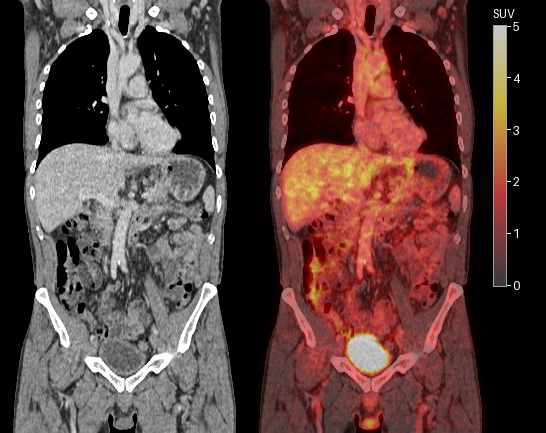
[18F]FDG PET/CT, coronal reformat; left: CT; right: fused PET/CT.
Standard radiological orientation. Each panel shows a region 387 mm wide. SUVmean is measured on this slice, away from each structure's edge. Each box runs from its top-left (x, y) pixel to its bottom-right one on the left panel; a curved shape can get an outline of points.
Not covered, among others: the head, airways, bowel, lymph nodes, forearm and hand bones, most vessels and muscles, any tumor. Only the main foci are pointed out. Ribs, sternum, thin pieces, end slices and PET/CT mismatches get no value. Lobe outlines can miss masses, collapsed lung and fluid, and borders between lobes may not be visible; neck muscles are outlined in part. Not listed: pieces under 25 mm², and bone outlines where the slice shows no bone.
The plane lies in the middle of the trunk.
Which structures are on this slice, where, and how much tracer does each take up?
[{"structure": "bladder", "location": "(99, 339) to (144, 374)", "uptake": "peak above the display maximum of SUV 5"}, {"structure": "liver", "location": "(35, 142) to (164, 231)", "uptake": "mean SUV 2.6"}, {"structure": "lower lobe of the left lung", "location": "(174, 116) to (213, 168)", "uptake": "mean SUV 0.4, well below the liver"}, {"structure": "lower lobe of the right lung", "location": "(37, 118) to (107, 164)", "uptake": "mean SUV 0.4, well below the liver"}, {"structure": "middle lobe of the right lung", "location": "(42, 96) to (107, 126)", "uptake": "mean SUV 0.5, well below the liver"}, {"structure": "upper lobe of the left lung", "location": "(137, 28) to (208, 128)", "uptake": "mean SUV 0.5, well below the liver"}, {"structure": "upper lobe of the right lung", "location": "(43, 30) to (108, 98)", "uptake": "mean SUV 0.4, well below the liver"}, {"structure": "pancreas", "location": "(145, 182) to (166, 201) and (93, 206) to (112, 226)", "uptake": "mean SUV 2.1, below the liver"}, {"structure": "spleen", "location": "(202, 186) to (213, 209)"}, {"structure": "left lobe of the thyroid", "location": "(129, 0) to (136, 25)"}, {"structure": "right lobe of the thyroid", "location": "(109, 0) to (118, 23)"}, {"structure": "heart muscle", "location": "outline (158, 116) (169, 122) (179, 133) (179, 138) (173, 149) (166, 153) (145, 151) (137, 141) (137, 137) (140, 137) (149, 146) (165, 146) (170, 141) (172, 135) (169, 129) (156, 119)", "uptake": "mean SUV 1.7, below the liver"}, {"structure": "left atrium", "location": "(125, 103) to (155, 134)", "uptake": "mean SUV 1.9, below the liver"}, {"structure": "right atrium", "location": "(106, 114) to (133, 145)", "uptake": "mean SUV 1.7, below the liver"}, {"structure": "left ventricle", "location": "(139, 120) to (171, 145)", "uptake": "mean SUV 1.8, below the liver"}, {"structure": "aorta", "location": "(112, 201) to (132, 258) and (117, 54) to (140, 87)", "uptake": "mean SUV 2.0, below the liver"}, {"structure": "left common iliac artery", "location": "(119, 257) to (126, 271)"}, {"structure": "left external iliac artery", "location": "(152, 326) to (157, 335)"}, {"structure": "right common iliac artery", "location": "(111, 257) to (118, 278)"}, {"structure": "right external iliac artery", "location": "(90, 336) to (93, 340)"}, {"structure": "left external iliac or femoral vein", "location": "(150, 334) to (158, 348)"}, {"structure": "right external iliac or femoral vein", "location": "(90, 341) to (96, 353)"}, {"structure": "IVC", "location": "(111, 139) to (120, 151)"}, {"structure": "portal or splenic vein", "location": "(78, 193) to (117, 205) and (141, 191) to (148, 198)", "uptake": "mean SUV 2.1, below the liver"}, {"structure": "pulmonary artery", "location": "(125, 75) to (146, 96)", "uptake": "mean SUV 2.1, below the liver"}, {"structure": "left gluteus medius", "location": "(207, 302) to (221, 353)", "uptake": "mean SUV 0.7"}, {"structure": "right gluteus medius", "location": "(32, 319) to (38, 331)"}, {"structure": "left gluteus minimus", "location": "(195, 309) to (207, 357)", "uptake": "mean SUV 0.7"}, {"structure": "right gluteus minimus", "location": "(40, 306) to (51, 344)", "uptake": "mean SUV 0.7"}, {"structure": "left iliopsoas muscle", "location": "outline (150, 285) (152, 285) (169, 317) (176, 311) (187, 307) (199, 292) (195, 310) (185, 322) (173, 348) (169, 350) (164, 350) (159, 346) (158, 326) (153, 312) (149, 291) and (172, 360) to (195, 391)", "uptake": "mean SUV 0.8"}, {"structure": "right iliopsoas muscle", "location": "(54, 304) to (87, 357) and (50, 367) to (74, 389)", "uptake": "mean SUV 0.8"}, {"structure": "left iliac bone", "location": "outline (205, 283) (213, 285) (216, 291) (213, 292) (212, 297) (207, 300) (199, 311) (187, 348) (182, 351) (179, 350) (180, 337) (186, 322) (198, 306) (202, 287)", "uptake": "mean SUV 1.5"}, {"structure": "left pubis", "location": "outline (161, 352) (169, 354) (166, 365) (157, 372) (149, 370) (140, 381) (136, 382) (129, 393) (125, 387) (125, 379) (145, 366) (152, 356)", "uptake": "mean SUV 1.4"}, {"structure": "right iliac bone", "location": "outline (41, 287) (45, 289) (50, 305) (58, 320) (63, 324) (68, 339) (67, 346) (60, 342) (59, 332) (55, 329) (46, 307) (38, 301) (35, 295)", "uptake": "mean SUV 1.3"}, {"structure": "right pubis", "location": "outline (86, 358) (100, 358) (115, 375) (121, 377) (122, 391) (118, 391) (103, 374) (97, 370) (94, 372) (86, 363)", "uptake": "mean SUV 1.5"}, {"structure": "left clavicle", "location": "(149, 6) to (158, 16)"}, {"structure": "right clavicle", "location": "(86, 7) to (96, 20)"}, {"structure": "right ribs", "location": "(79, 28) to (91, 36) and (59, 45) to (64, 53) and (43, 66) to (49, 74) and (40, 82) to (44, 91) and (36, 99) to (40, 108) and (36, 114) to (40, 125) and (35, 135) to (40, 147) and (31, 161) to (35, 171) and (29, 187) to (33, 198)"}, {"structure": "left ribs", "location": "(155, 28) to (168, 33) and (182, 41) to (187, 48) and (197, 60) to (202, 68) and (202, 77) to (207, 85) and (208, 96) to (212, 104) and (210, 112) to (213, 125) and (212, 137) to (217, 151) and (216, 165) to (220, 177) and (217, 197) to (220, 211)"}]